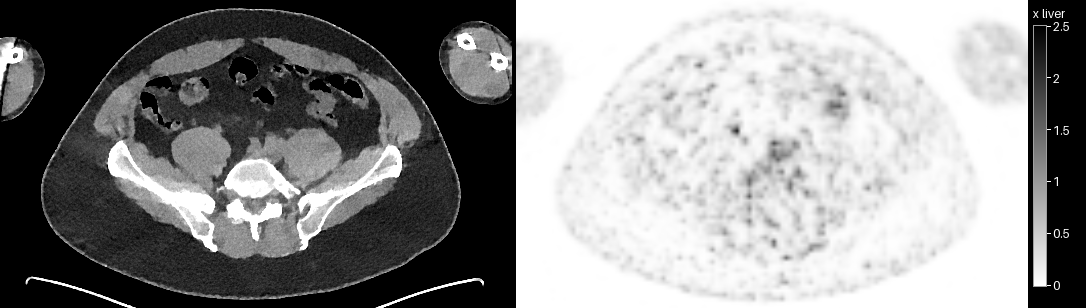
FDG PET/CT, axial view; CT on the left, PET in inverted gray scale on the right.
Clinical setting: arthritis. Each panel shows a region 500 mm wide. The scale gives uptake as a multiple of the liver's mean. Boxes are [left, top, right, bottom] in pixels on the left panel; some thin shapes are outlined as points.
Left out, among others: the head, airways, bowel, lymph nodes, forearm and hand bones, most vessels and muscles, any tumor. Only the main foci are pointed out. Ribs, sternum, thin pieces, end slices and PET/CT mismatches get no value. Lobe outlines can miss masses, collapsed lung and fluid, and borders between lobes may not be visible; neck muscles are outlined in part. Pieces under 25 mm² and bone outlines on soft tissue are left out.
The slice passes through the pelvis.
Left iliac artery at [266, 135, 283, 147]. Left iliac vein, [258, 143, 280, 160], about 0.9 x liver. Left paraspinal muscles, [263, 218, 296, 254], about 0.3 x liver. The right paraspinal muscles are at [217, 215, 251, 254], about 0.2 x liver. Left gluteus medius, outline 381,180 391,180 393,185 385,196 340,224 326,224 338,205, about 0.2 x liver. Right gluteus medius, outline 118,180 130,181 165,201 179,212 185,227 175,227 141,207 117,187, about 0.2 x liver. Left psoas muscle, [283, 131, 337, 180], about 0.3 x liver. Left iliacus muscle, outline 378,140 382,143 382,151 370,170 350,184 327,190 320,187 324,178 342,171 363,149, about 0.2 x liver. The right iliopsoas muscle is at [131, 129, 228, 188], about 0.2 x liver. Left iliac bone outline 388,144 397,145 403,156 400,175 388,176 342,199 323,220 320,232 301,248 296,225 312,207 315,194 334,193 350,187 375,166: about 0.3 x liver. Right iliac bone outline 120,139 125,142 135,164 150,179 172,193 192,193 201,215 214,226 212,244 217,246 215,252 192,235 190,226 174,205 131,179 109,172 107,154: about 0.3 x liver. The sacrum is at [193, 193, 215, 213] and [296, 193, 314, 210], about 0.3 x liver. The vertebra is at [226, 160, 297, 198] and [259, 205, 278, 219] and [232, 206, 248, 218] and [250, 219, 258, 239], about 0.6 x liver.